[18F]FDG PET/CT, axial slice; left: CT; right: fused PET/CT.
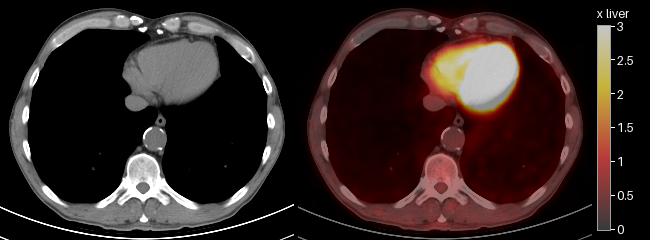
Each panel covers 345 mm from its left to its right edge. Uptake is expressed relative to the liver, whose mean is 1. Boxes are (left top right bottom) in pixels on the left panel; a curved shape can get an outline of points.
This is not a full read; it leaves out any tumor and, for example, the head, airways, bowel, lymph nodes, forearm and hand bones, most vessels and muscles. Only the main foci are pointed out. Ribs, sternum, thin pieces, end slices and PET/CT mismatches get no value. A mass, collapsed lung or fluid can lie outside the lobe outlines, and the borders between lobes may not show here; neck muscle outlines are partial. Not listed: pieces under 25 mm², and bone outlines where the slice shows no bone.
Thoracic level.
[{"structure": "left lower lobe", "location": "(162 70 266 202)", "uptake": "mean uptake 0.3 times the liver's"}, {"structure": "right lower lobe", "location": "(29 70 156 202)", "uptake": "mean uptake 0.2 times the liver's"}, {"structure": "right middle lobe", "location": "(41 29 148 74)", "uptake": "mean uptake 0.2 times the liver's"}, {"structure": "left upper lobe", "location": "(216 37 253 74)"}, {"structure": "myocardium", "location": "(163 42 220 105)", "uptake": "peak over 3 x liver, where the scale ends"}, {"structure": "right atrium", "location": "(124 68 148 94)"}, {"structure": "left ventricle", "location": "(184 47 214 88)", "uptake": "over 3 x liver, where the scale ends"}, {"structure": "right ventricle", "location": "(136 40 196 87)", "uptake": "mean uptake 2.5 times the liver's"}, {"structure": "aorta", "location": "(143 127 166 150)", "uptake": "mean uptake 0.5 times the liver's"}, {"structure": "inferior vena cava", "location": "(125 96 147 110)", "uptake": "mean uptake 0.6 times the liver's"}, {"structure": "left deep back muscles", "location": "(147 201 197 221)", "uptake": "mean uptake 0.5 times the liver's"}, {"structure": "right deep back muscles", "location": "(98 201 139 220)", "uptake": "mean uptake 0.5 times the liver's"}, {"structure": "vertebrae (parts of two levels)", "location": "(118 154 168 204) and (140 215 146 221)", "uptake": "mean uptake 0.7 times the liver's"}, {"structure": "right ribs", "location": "(30 69 38 86) and (22 107 28 123) and (24 141 30 160) and outline 123,179 126,182 125,189 104,206 97,207 99,202 118,188 and (42 185 63 205)"}, {"structure": "left ribs", "location": "(244 55 252 61) and (263 76 271 93) and (267 114 273 128) and (262 147 269 163) and outline 162,179 173,191 193,202 197,207 194,209 185,206 162,190 160,187 and (227 187 247 205)"}]